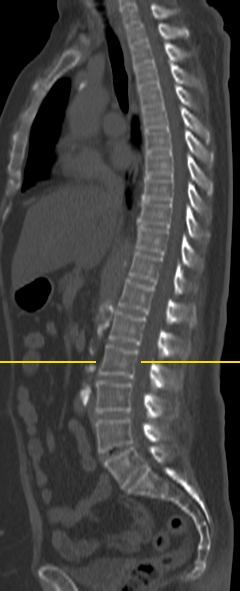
Sagittal CT along the spine; the yellow line, broken over the vertebra, marks the level of the next picture.
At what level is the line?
Level: L3.
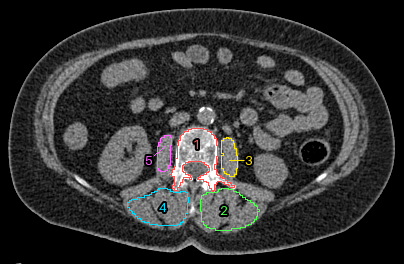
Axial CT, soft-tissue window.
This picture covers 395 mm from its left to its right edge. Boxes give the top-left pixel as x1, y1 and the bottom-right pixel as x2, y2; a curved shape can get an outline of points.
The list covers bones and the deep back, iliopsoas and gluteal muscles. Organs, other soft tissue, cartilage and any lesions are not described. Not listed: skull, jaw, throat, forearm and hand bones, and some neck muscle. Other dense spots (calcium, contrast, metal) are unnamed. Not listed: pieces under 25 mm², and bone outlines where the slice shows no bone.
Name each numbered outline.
1: L3 vertebra
2: left deep back muscles
3: left psoas
4: right deep back muscles
5: right psoas
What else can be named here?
Left 12th rib: x1=317 y1=174 x2=325 y2=179
Right 12th rib: x1=75 y1=175 x2=86 y2=185